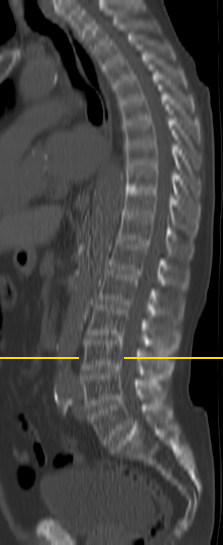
The yellow line on this side view shows where the following axial slice lies.
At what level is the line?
Level: L3.
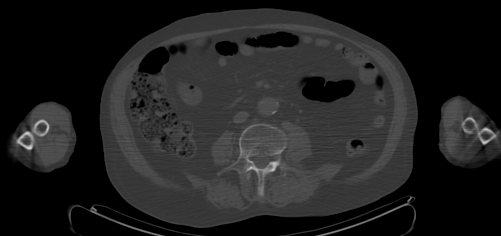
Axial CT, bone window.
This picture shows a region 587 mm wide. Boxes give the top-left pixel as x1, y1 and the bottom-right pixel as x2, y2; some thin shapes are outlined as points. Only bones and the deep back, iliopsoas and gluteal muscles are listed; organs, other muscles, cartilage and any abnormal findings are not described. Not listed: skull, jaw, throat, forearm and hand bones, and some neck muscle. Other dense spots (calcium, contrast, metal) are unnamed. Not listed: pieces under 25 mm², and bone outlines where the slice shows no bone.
| Structure | Location |
|---|---|
| L3 vertebra | outline 256,124 267,124 280,130 286,138 285,147 278,154 255,154 248,159 258,169 278,160 290,168 282,169 277,166 273,171 265,173 261,195 258,193 258,175 253,169 241,175 235,169 223,171 238,159 242,133 |
| left deep back muscles | x1=267 y1=173 x2=314 y2=205 |
| right deep back muscles | x1=208 y1=179 x2=255 y2=208 |
| left psoas | x1=285 y1=124 x2=309 y2=161 |
| right psoas | x1=213 y1=133 x2=232 y2=164 |